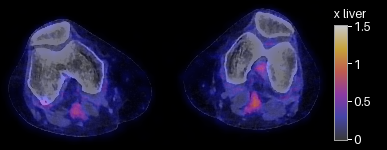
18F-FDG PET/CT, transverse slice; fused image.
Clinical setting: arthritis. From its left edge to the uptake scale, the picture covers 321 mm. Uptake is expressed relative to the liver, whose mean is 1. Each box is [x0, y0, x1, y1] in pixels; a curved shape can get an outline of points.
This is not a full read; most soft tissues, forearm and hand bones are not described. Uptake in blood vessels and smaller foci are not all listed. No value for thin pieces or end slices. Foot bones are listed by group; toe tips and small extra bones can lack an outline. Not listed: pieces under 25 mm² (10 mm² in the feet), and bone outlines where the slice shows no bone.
Knee region.
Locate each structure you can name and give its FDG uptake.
[{"structure": "left femur", "location": "[225, 31, 297, 92]", "uptake": "mean uptake 0.1 times the liver's"}, {"structure": "right femur", "location": "[28, 40, 104, 103]", "uptake": "mean uptake 0.1 times the liver's"}, {"structure": "left patella", "location": "[255, 12, 293, 37]", "uptake": "mean uptake 0.1 times the liver's"}, {"structure": "right patella", "location": "[31, 21, 70, 45]", "uptake": "mean uptake 0.1 times the liver's"}]